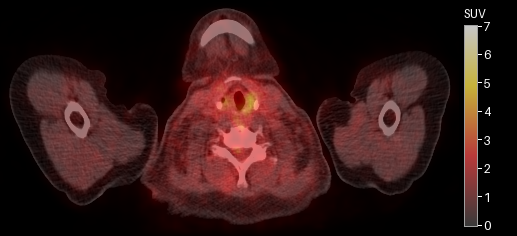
PET/CT with FDG, axial view; PET fused with CT.
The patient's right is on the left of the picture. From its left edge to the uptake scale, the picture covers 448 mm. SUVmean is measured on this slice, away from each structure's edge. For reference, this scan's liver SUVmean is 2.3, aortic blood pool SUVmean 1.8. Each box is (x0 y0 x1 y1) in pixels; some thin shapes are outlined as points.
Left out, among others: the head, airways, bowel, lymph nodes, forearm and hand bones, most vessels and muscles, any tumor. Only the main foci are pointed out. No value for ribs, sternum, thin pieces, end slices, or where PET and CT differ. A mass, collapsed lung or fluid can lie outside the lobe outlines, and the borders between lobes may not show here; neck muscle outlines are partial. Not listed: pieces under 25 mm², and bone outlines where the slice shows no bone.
Level of the lower cervical spine.
Left deep back muscles (part) (249 163 274 188): SUVmean 1.7. The right deep back muscles (part) are at (204 160 233 187), SUVmean 1.8. The left humerus is at (379 101 399 136), SUVmean 0.8. Right humerus (65 101 89 138): SUVmean 0.9. Vertebrae (parts of two levels) (218 126 262 147) and outline 254,137 257,146 263,143 269,145 265,156 254,160 245,169 244,187 238,185 240,172 235,164 215,154 212,146 216,144 238,161 243,161 254,150 251,145 244,147 244,144: SUVmean 2.2.
Focal uptake at the level of the lower neck, near the midline, in front of the spine, at (240 92 256 114): peak SUV 4.5 in this picture. Focal uptake at the level of the lower neck, right of the midline, in front of the spine, at (223 98 229 106): peak SUV 3.6 in this picture.